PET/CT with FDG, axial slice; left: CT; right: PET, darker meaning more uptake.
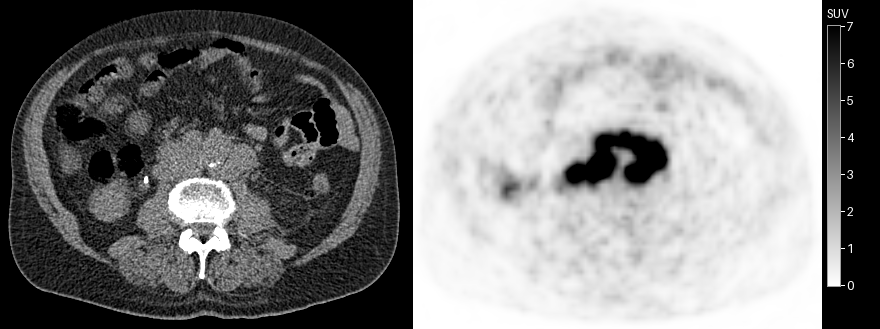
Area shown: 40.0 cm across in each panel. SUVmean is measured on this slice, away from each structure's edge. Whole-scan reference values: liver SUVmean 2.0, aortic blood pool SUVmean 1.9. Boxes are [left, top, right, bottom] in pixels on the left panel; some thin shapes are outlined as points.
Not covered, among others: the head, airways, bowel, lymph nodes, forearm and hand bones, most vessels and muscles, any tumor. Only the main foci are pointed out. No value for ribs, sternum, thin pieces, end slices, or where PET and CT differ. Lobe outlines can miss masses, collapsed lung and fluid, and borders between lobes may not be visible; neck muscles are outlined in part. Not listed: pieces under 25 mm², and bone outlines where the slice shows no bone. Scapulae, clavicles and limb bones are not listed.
Abdomen.
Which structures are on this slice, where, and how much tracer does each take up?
On this slice:
- Right kidney: [92, 186, 127, 219]
- Aorta: [203, 148, 224, 168]
- Inferior vena cava: [183, 160, 199, 175]
- Left deep back muscles: [209, 245, 277, 290]; SUVmean 0.9
- Right deep back muscles: [123, 248, 196, 289]; SUVmean 0.9
- Left psoas: [234, 185, 270, 232]; SUVmean 1.0
- Right psoas: [137, 188, 170, 233]; SUVmean 1.3
- Vertebrae (parts of two levels): [169, 179, 234, 249] and [181, 230, 191, 237] and outline 187,238 187,245 190,239 205,245 213,238 220,244 220,249 210,249 205,254 202,278 199,276 201,269 199,254 195,250 189,252 184,249 186,244 184,239 and [180, 239, 185, 247]; SUVmean 1.6
Increased uptake in or close to the right kidney lies at [90, 183, 103, 196]; peak SUV 5.4 in this picture.
Further areas of uptake in the abdomen or pelvis: [150, 129, 255, 187]; peak above SUV 7, the top of the scale.